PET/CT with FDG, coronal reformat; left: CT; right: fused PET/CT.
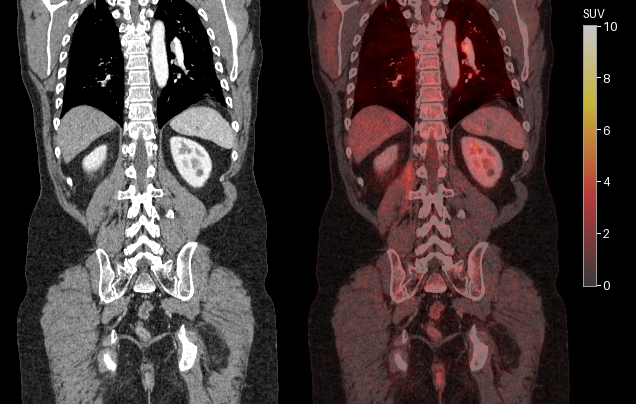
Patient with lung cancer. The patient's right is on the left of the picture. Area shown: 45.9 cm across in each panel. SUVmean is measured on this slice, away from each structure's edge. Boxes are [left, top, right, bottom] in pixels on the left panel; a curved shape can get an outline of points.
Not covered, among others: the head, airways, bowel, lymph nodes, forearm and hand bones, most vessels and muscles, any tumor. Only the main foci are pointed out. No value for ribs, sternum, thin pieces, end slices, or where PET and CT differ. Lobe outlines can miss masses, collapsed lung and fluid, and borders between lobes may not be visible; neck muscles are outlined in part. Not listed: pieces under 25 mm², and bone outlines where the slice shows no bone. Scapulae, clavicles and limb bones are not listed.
The plane lies in the back part of the trunk.
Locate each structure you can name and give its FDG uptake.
Left kidney, [170, 136, 211, 187], SUVmean 2.6. Right kidney: [82, 144, 106, 173]. The liver is at [57, 105, 115, 162], SUVmean 2.0. Left lower lobe [158, 51, 224, 127] and [167, 36, 171, 41]: SUVmean 0.9. The right lower lobe is at [60, 38, 122, 125], SUVmean 1.0. The left upper lobe is at [153, 0, 213, 65], SUVmean 1.1. The right upper lobe is at [69, 0, 118, 54], SUVmean 1.1. Spleen [170, 106, 233, 148]: SUVmean 1.7. Aorta, [151, 19, 168, 87], SUVmean 1.8. Left deep back muscles [159, 219, 183, 249]: SUVmean 0.9. Right deep back muscles [99, 221, 128, 259] and [116, 215, 119, 217]: SUVmean 1.1. Left gluteus maximus, [208, 268, 251, 403], SUVmean 0.8. Right gluteus maximus [45, 266, 95, 403]: SUVmean 0.7. The left gluteus medius is at [193, 246, 213, 295], SUVmean 0.8. Right gluteus medius [86, 253, 98, 284]: SUVmean 0.8. The left hip bone is at [176, 242, 197, 299] and [178, 324, 196, 370], SUVmean 1.4. Right hip bone [95, 248, 113, 302] and [103, 352, 115, 370] and [111, 330, 115, 342]: SUVmean 1.7. Sacrum, [151, 260, 176, 295] and [112, 264, 136, 297] and [133, 274, 155, 291], SUVmean 1.3. Vertebrae (parts of 15 levels) [118, 0, 129, 5] and [139, 0, 146, 3] and [123, 8, 130, 18] and [137, 9, 144, 23] and [125, 24, 146, 37] and [126, 39, 146, 53] and [126, 54, 147, 68] and [127, 70, 149, 83] and [126, 86, 152, 100] and [128, 103, 153, 119] and [128, 121, 155, 139] and [145, 142, 152, 155] and [128, 144, 135, 155] and [125, 166, 135, 177] and [147, 166, 153, 175] and [118, 184, 162, 216] and outline 151,206 155,208 159,217 158,219 152,218 152,224 155,225 153,235 144,224 140,224 135,234 130,235 130,226 132,223 136,223 140,216 145,217 147,221 151,220 and [127, 208, 131, 217] and [165, 210, 172, 217] and [156, 225, 158, 235] and [125, 228, 128, 235] and [127, 236, 158, 254] and [159, 248, 162, 254] and [123, 249, 126, 254] and [128, 253, 141, 264] and [145, 253, 157, 262]: SUVmean 2.2. Right ribs: [80, 0, 84, 3] and [107, 0, 114, 5] and [112, 10, 119, 17] and [68, 14, 77, 25] and [119, 23, 124, 32] and [62, 34, 68, 45] and [121, 35, 126, 46] and [60, 51, 65, 61] and [57, 68, 64, 78] and [56, 83, 63, 92] and [56, 98, 61, 108] and [125, 101, 127, 106] and [53, 118, 58, 128] and [124, 123, 126, 129] and [122, 145, 126, 153] and [55, 148, 59, 157] and [67, 178, 71, 185]. The left ribs are at [151, 0, 157, 3] and [198, 9, 206, 20] and [147, 9, 152, 17] and [145, 20, 149, 28] and [207, 28, 214, 38] and [213, 46, 218, 54] and [216, 63, 221, 71] and [221, 79, 228, 89] and [226, 96, 232, 106] and [233, 121, 237, 132] and [233, 151, 236, 160] and [220, 176, 222, 180].
On PET there is increased uptake at [181, 143, 186, 150], in or next to the left kidney (peak SUV 4.8 in this picture).
Focal uptake in the chest, left of the midline, at [168, 42, 178, 53]: peak SUV 5.0 in this picture. A focus of increased uptake lies in the chest, left of the midline, next to the left lower lobe, at [177, 70, 185, 75]; peak SUV 3.2 in this picture.